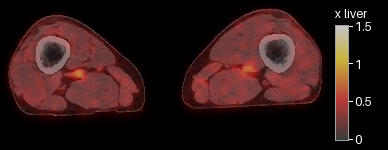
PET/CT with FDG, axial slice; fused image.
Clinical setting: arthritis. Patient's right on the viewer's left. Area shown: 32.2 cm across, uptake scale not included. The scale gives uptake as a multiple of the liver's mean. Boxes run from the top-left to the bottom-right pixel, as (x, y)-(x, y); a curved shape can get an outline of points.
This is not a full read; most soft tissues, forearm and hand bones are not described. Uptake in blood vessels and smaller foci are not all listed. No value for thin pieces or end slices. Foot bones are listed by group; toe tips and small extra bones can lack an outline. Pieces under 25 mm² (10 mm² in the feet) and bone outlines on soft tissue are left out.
Thighs.
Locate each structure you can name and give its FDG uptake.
Left femur, (260, 33)-(295, 72), mean uptake 0.1 times the liver's. Right femur (35, 34)-(70, 73): mean uptake 0.1 times the liver's.